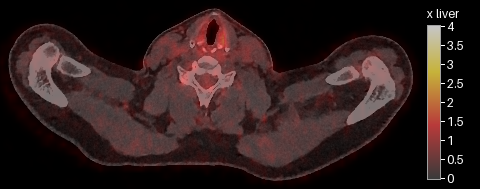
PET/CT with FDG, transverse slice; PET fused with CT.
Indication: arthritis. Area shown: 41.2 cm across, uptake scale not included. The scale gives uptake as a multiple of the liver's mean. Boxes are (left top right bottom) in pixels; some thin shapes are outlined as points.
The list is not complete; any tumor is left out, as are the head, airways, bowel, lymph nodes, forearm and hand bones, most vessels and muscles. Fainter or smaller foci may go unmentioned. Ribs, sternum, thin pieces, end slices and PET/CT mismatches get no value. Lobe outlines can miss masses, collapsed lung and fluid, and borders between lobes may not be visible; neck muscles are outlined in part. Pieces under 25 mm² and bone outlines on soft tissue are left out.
The slice passes through the middle of the neck.
| Structure | Location | Uptake |
|---|---|---|
| left paraspinal muscles (part) | (213 98 241 127) | about 0.3 x liver |
| right paraspinal muscles (part) | (173 98 195 122) | about 0.3 x liver |
| left clavicle | (324 67 358 84) | about 0.2 x liver |
| right clavicle | (58 56 93 75) | about 0.2 x liver |
| left scapula | (346 56 394 126) | about 0.2 x liver |
| right scapula | (31 42 68 110) | about 0.3 x liver |
| cervical vertebrae (parts of two levels) | (201 56 214 63) and (177 62 236 104) | - |
A focus of increased uptake lies in the middle of the neck, left of the midline, in front of the spine, at (219 32 225 46); up to 1.8 x liver.